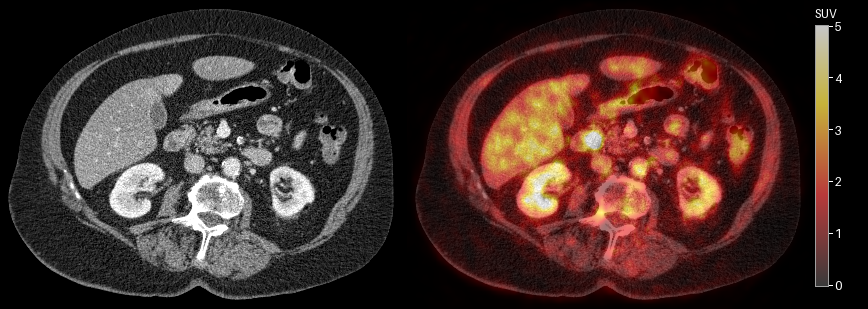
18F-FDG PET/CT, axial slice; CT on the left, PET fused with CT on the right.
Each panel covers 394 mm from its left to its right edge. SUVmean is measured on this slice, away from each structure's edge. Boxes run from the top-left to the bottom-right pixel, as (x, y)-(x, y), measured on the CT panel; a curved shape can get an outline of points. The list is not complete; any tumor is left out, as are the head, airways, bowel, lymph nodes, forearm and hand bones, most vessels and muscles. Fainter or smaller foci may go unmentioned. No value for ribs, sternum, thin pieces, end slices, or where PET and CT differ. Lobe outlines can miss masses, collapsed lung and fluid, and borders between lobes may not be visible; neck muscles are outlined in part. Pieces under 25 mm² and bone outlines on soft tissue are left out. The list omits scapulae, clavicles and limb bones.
Abdominal level.
[{"structure": "gallbladder", "location": "(151, 97)-(166, 129)", "uptake": "SUVmean 2.2, below the liver"}, {"structure": "left kidney", "location": "(271, 167)-(313, 218)", "uptake": "SUVmean 3.2, above the liver"}, {"structure": "right kidney", "location": "(109, 163)-(163, 216)", "uptake": "SUVmean 3.9, above the liver"}, {"structure": "liver", "location": "(74, 74)-(182, 189) and (192, 56)-(254, 79)", "uptake": "SUVmean 2.7"}, {"structure": "pancreas", "location": "(194, 125)-(228, 153)", "uptake": "SUVmean 1.8, below the liver"}, {"structure": "stomach", "location": "(194, 82)-(271, 115)", "uptake": "SUVmean 2.0, below the liver"}, {"structure": "aorta", "location": "(221, 157)-(239, 175)", "uptake": "SUVmean 3.2, above the liver"}, {"structure": "inferior vena cava", "location": "(184, 154)-(203, 172)", "uptake": "SUVmean 2.5, similar to the liver"}, {"structure": "left deep back muscles", "location": "(209, 237)-(266, 275)", "uptake": "SUVmean 1.3"}, {"structure": "right deep back muscles", "location": "(138, 227)-(196, 267)", "uptake": "SUVmean 0.9"}, {"structure": "left psoas", "location": "(241, 203)-(248, 226)"}, {"structure": "right psoas", "location": "(160, 187)-(177, 215)", "uptake": "SUVmean 1.5"}, {"structure": "vertebra", "location": "outline (204, 176) (236, 183) (242, 207) (230, 218) (210, 210) (196, 213) (207, 228) (217, 225) (226, 228) (208, 239) (200, 259) (197, 256) (203, 233) (191, 224) (175, 223) (172, 219) (185, 217) (191, 212) (192, 202) (187, 194)", "uptake": "SUVmean 1.9"}]
Increased uptake in or close to the right kidney lies at (118, 173)-(145, 208); peak above SUV 5, the top of the scale.
Further areas of uptake in the abdomen or pelvis: (178, 132)-(194, 148); peak above SUV 5, the top of the scale.